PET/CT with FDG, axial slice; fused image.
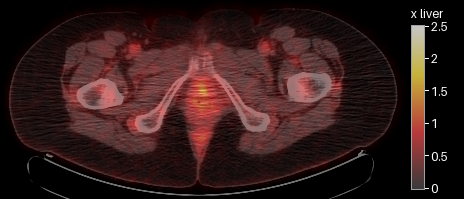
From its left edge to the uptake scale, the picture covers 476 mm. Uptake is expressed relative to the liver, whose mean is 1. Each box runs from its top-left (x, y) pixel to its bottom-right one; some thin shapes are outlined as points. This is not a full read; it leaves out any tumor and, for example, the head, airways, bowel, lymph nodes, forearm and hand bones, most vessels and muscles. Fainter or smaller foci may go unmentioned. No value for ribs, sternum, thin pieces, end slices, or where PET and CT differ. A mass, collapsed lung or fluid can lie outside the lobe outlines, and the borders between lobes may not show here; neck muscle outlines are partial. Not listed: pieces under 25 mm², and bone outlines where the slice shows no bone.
Pelvic level.
The left gluteus maximus is at outline (326, 102) (331, 102) (334, 106) (331, 120) (326, 126) (275, 152) (259, 154) (248, 153) (242, 149) (241, 142) (245, 137) (269, 135) (292, 118), mean uptake 0.3 times the liver's. Right gluteus maximus, (71, 112) to (154, 152), mean uptake 0.3 times the liver's. The left iliopsoas is at (282, 62) to (294, 75). Right iliopsoas at (109, 68) to (119, 79). Left ischium and pubic bone outline (207, 56) (210, 56) (217, 73) (247, 107) (268, 116) (269, 121) (264, 130) (252, 131) (246, 128) (221, 85) (203, 68) (203, 58): mean uptake 0.3 times the liver's. Right ischium and pubic bone outline (192, 59) (196, 60) (197, 70) (175, 91) (159, 127) (149, 133) (139, 131) (135, 119) (160, 103) (172, 84) (188, 69): mean uptake 0.4 times the liver's. Left femur, (287, 72) to (331, 102), mean uptake 0.4 times the liver's. Right femur (76, 79) to (122, 109): mean uptake 0.5 times the liver's.